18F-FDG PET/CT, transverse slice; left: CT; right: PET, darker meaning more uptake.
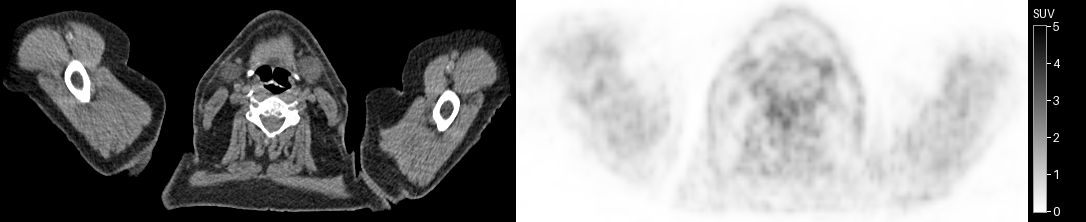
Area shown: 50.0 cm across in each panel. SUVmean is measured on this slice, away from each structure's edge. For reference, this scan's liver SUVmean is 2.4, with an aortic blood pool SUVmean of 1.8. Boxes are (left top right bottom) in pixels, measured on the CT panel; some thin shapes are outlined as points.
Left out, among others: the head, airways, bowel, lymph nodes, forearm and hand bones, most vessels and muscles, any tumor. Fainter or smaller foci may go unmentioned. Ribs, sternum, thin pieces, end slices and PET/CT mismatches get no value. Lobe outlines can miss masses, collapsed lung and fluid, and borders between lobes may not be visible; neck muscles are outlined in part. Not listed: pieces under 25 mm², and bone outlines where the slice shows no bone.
Level of the middle cervical spine.
[{"structure": "left humerus", "location": "(433 90 459 131)", "uptake": "SUVmean 1.2"}, {"structure": "right humerus", "location": "(65 60 89 102)", "uptake": "SUVmean 1.0"}, {"structure": "cervical vertebra", "location": "(246 97 299 136)", "uptake": "SUVmean 2.1"}]